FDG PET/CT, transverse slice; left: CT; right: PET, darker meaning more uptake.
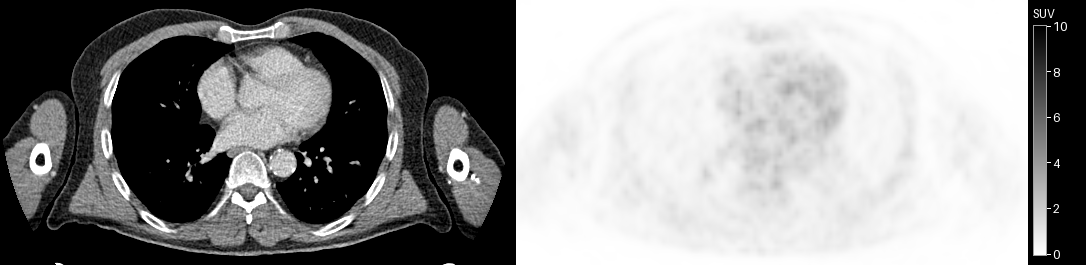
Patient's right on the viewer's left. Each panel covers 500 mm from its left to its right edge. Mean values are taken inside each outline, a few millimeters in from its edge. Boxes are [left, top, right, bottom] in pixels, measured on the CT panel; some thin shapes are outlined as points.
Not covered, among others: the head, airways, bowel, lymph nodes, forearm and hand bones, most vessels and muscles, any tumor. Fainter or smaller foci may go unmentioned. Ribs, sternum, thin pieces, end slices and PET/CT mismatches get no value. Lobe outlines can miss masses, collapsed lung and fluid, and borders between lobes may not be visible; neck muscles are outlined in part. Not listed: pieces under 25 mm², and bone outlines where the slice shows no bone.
Thoracic level.
Structures:
Left lower lobe: [277, 134, 385, 223]; SUVmean about 0.7
Right lower lobe: [117, 125, 230, 223]; SUVmean about 0.6
Right middle lobe: [112, 36, 231, 157]; SUVmean about 0.4
Left upper lobe: [292, 33, 387, 144]; SUVmean about 0.4
Myocardium: outline 301,65 319,68 328,74 333,84 333,101 327,117 311,130 300,130 297,125 310,118 317,109 321,95 318,82 303,77 279,90 264,83; SUVmean about 2.0
Left atrium: [221, 108, 296, 146]; SUVmean about 1.8
Right atrium: [195, 64, 236, 120]; SUVmean about 1.4
Left ventricle: [258, 78, 320, 124]; SUVmean about 1.9
Right ventricle: [237, 45, 302, 81]; SUVmean about 1.3
Aorta: [269, 150, 296, 177] and [238, 81, 259, 107]; SUVmean about 1.5
Left deep back muscles: [255, 207, 290, 238]; SUVmean about 0.7
Right deep back muscles: [208, 207, 243, 238]; SUVmean about 0.8
Left humerus: [447, 148, 468, 181]; SUVmean about 0.3
Right humerus: [30, 143, 51, 174]; SUVmean about 0.4
Sternum: [231, 27, 273, 40]
Vertebrae (parts of two levels): [229, 151, 267, 187] and [232, 198, 265, 210] and [246, 215, 251, 223]; SUVmean about 1.6
Right ribs: [104, 74, 117, 106] and [101, 130, 111, 158] and [114, 173, 128, 200] and [210, 181, 230, 215] and [141, 211, 174, 232]
Left ribs: [381, 78, 393, 110] and [386, 134, 396, 160] and [365, 176, 384, 204] and [266, 183, 284, 214] and [312, 216, 350, 235]